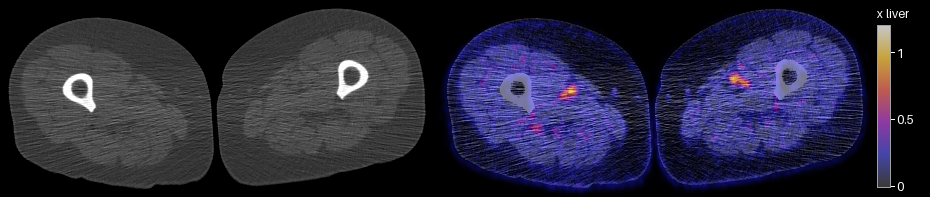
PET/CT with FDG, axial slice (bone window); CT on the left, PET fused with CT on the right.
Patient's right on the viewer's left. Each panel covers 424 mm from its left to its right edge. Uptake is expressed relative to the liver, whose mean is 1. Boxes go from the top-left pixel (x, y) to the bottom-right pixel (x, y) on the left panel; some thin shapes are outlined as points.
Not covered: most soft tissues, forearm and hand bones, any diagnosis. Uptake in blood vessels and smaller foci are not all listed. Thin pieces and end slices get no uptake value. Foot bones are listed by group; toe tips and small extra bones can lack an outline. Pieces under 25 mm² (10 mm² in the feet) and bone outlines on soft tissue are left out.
Thigh level.
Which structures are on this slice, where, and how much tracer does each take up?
| Structure | Location | Uptake |
|---|---|---|
| left femur | (336, 59) to (368, 99) | about 0.1 x liver |
| right femur | (61, 72) to (96, 112) | about 0.1 x liver |